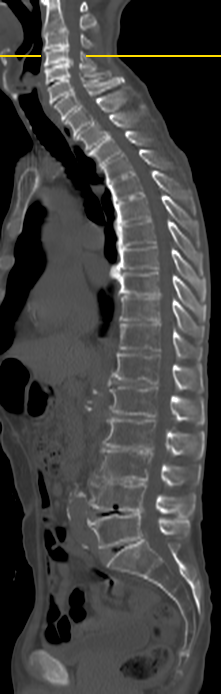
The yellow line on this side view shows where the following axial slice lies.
The slice is at C4.
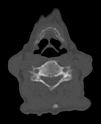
CT, axial slice, bone window.
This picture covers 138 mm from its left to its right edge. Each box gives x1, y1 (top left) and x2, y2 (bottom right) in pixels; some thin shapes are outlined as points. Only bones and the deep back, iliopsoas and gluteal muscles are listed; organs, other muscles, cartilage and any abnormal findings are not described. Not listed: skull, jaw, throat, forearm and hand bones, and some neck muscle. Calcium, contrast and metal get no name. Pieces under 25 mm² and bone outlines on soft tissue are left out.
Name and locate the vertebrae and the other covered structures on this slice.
Anatomy:
- C4 vertebra: x1=30 y1=61 x2=71 y2=89